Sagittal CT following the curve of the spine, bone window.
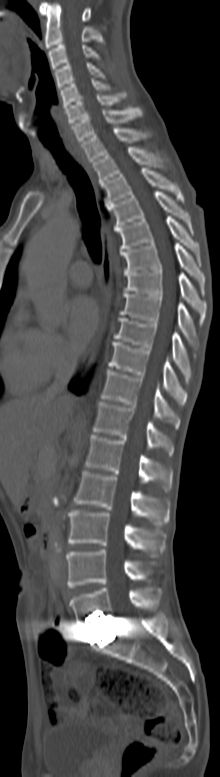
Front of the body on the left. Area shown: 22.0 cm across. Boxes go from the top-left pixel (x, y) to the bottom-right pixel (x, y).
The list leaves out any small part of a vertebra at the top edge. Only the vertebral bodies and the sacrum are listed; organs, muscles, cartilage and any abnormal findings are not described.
Vertebral levels from the top down:
- C1: (39, 3) to (47, 14) (anterior arch)
- C2: (45, 3) to (63, 47) (body and dens)
- C3: (50, 46) to (65, 65)
- C4: (56, 67) to (71, 83)
- C5: (62, 87) to (78, 102)
- C6: (66, 104) to (84, 120)
- C7: (74, 119) to (93, 138)
- T1: (83, 138) to (105, 159)
- T2: (94, 158) to (116, 179)
- T3: (106, 178) to (129, 200)
- T4: (113, 199) to (142, 224)
- T5: (120, 222) to (152, 248)
- T6: (125, 246) to (158, 272)
- T7: (128, 273) to (161, 293)
- T8: (125, 294) to (160, 320)
- T9: (119, 321) to (155, 347)
- T10: (112, 345) to (149, 374)
- T11: (103, 372) to (141, 403)
- T12: (95, 404) to (132, 434)
- L1: (87, 437) to (122, 470)
- L2: (76, 472) to (115, 506)
- L3: (69, 510) to (109, 542)
- L4: (66, 552) to (105, 585)
- L5: (71, 590) to (109, 614)
- Sacrum and coccyx: (97, 618) to (197, 764)